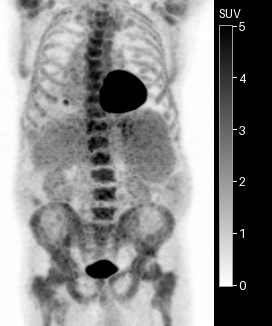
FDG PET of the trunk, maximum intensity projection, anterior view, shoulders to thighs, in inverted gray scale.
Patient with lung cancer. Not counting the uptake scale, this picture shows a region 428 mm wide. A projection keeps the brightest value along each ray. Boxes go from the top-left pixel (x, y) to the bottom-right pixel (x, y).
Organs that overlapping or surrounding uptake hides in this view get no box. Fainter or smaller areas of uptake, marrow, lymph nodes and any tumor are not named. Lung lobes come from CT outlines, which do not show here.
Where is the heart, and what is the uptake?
At (60, 62) to (147, 115); peak above the display maximum of SUV 5.
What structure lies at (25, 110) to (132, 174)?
Liver, around SUV 2.4 as projected.
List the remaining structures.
Right kidney: (38, 163) to (75, 207); SUV up to 2.8 here
Bladder: (83, 257) to (118, 282); peak above the display maximum of SUV 5
Spleen: (116, 107) to (177, 185); around SUV 2.6 as projected
Focal uptake in the right lung field, in or next to the lower lobe of the right lung, at (62, 99) to (69, 105): SUV up to 4.4 here.